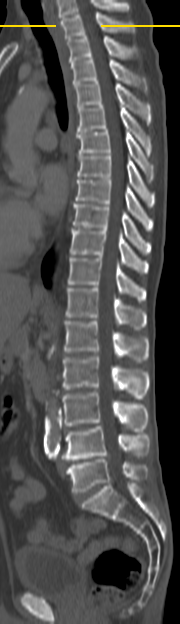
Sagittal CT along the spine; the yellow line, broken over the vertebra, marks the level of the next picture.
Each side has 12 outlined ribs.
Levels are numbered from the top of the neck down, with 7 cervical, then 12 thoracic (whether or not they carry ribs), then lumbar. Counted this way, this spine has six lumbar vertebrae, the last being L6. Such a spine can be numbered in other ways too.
The line runs through the body of T2.
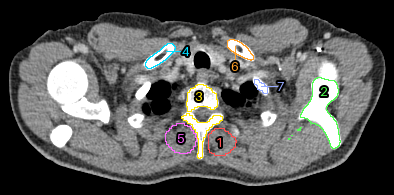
Axial CT, soft-tissue window.
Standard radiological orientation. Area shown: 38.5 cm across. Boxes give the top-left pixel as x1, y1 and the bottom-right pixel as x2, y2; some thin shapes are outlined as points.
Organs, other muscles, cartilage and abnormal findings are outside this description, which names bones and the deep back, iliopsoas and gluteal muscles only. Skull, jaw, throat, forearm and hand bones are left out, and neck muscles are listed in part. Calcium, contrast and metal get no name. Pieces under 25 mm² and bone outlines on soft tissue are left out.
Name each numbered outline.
1: left deep back muscles
2: left scapula
3: T2 vertebra
4: right clavicle
5: right deep back muscles
6: left clavicle
7: left 1st rib
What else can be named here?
Left 2nd rib: x1=262 y1=113 x2=275 y2=125
Right 1st rib: x1=136 y1=83 x2=148 y2=98
Right 2nd rib: x1=129 y1=114 x2=142 y2=127
Left humerus: x1=319 y1=63 x2=336 y2=79
Right humerus: x1=48 y1=62 x2=87 y2=103
Right scapula: x1=60 y1=96 x2=108 y2=121 and x1=51 y1=125 x2=72 y2=147